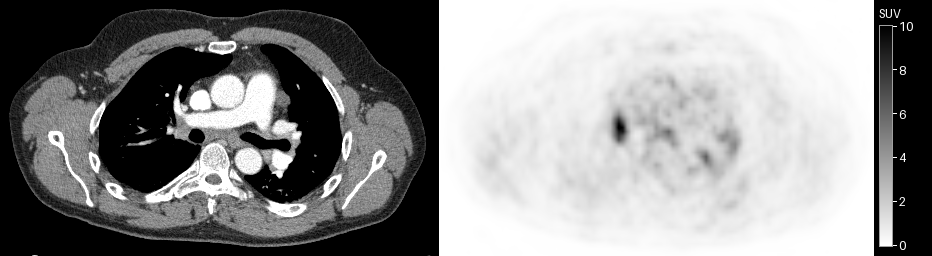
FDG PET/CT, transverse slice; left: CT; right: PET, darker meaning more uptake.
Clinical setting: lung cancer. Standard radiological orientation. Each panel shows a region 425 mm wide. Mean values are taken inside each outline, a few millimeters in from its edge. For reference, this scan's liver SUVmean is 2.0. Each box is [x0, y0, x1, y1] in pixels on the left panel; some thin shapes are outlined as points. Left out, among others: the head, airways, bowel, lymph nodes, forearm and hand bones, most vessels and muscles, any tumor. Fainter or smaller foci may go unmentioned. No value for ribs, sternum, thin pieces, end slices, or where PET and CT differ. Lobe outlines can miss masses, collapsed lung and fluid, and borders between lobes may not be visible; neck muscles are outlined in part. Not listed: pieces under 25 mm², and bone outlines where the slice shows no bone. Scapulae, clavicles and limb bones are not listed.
The slice passes through the chest.
| Structure | Location | Uptake |
|---|---|---|
| left lower lobe | [246, 170, 312, 203] | SUVmean 1.4, below the liver |
| right lower lobe | outline 190,146 200,147 192,162 160,188 138,191 119,182 169,160 | SUVmean 1.5, below the liver |
| left upper lobe | [262, 44, 342, 189] | SUVmean 0.9, below the liver |
| right upper lobe | [99, 47, 231, 180] | SUVmean 0.8, below the liver |
| aorta | [210, 75, 241, 106] and [235, 147, 261, 174] | SUVmean 2.0, similar to the liver |
| pulmonary artery | [190, 73, 272, 140] | SUVmean 2.2, similar to the liver |
| left deep back muscles | [216, 197, 260, 223] | SUVmean 0.8 |
| right deep back muscles | [167, 192, 206, 219] | SUVmean 0.7 |
| sternum | [209, 41, 235, 54] | - |
| vertebrae (parts of two levels) | [175, 144, 245, 199] and [209, 200, 214, 212] | SUVmean 1.9 |
| right ribs | [90, 103, 104, 132] and [89, 152, 98, 171] and outline 194,163 198,165 196,172 177,186 168,200 147,200 147,195 165,187 and [105, 183, 123, 199] | - |
| left ribs | [323, 76, 343, 112] and [343, 132, 351, 159] and [231, 171, 253, 195] and [323, 175, 340, 196] and [264, 200, 268, 209] and [270, 203, 305, 216] | - |
There is a focus of increased uptake in the chest, right of the midline, next to the right upper lobe (peak above SUV 10, the top of the scale), at [171, 108, 190, 145]. A focus of increased uptake lies in the chest, left of the midline, next to the left lower lobe and the aorta, at [261, 152, 280, 174]; peak SUV 6.2 in this picture. Focal uptake in the chest, near the midline, next to the pulmonary artery and the spine, at [207, 128, 239, 147]: peak SUV 5.8 in this picture. A focus of increased uptake lies in the chest, left of the midline, next to the left upper lobe, at [278, 128, 300, 159]; peak SUV 4.6 in this picture.